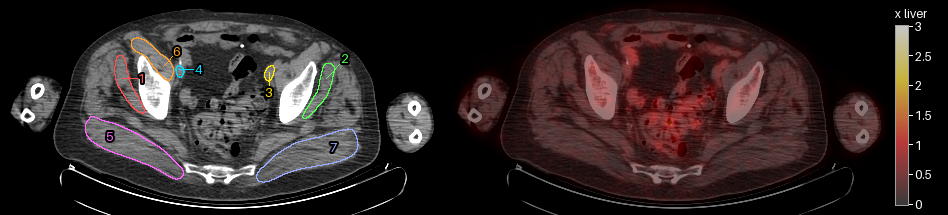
18F-FDG PET/CT, axial view; CT on the left, PET fused with CT on the right.
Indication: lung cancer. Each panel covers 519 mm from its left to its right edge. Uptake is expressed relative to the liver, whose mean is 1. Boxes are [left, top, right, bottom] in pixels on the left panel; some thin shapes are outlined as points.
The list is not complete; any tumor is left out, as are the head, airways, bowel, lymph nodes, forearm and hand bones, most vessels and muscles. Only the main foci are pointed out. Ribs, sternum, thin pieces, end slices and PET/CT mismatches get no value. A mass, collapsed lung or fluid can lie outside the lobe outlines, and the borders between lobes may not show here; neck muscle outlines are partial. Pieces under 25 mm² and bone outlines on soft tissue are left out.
The slice passes through the pelvis.
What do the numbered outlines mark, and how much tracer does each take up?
1: right gluteus minimus, mean uptake 0.3 times the liver's
2: left gluteus minimus, mean uptake 0.3 times the liver's
3: left external iliac vein
4: right external iliac vein
5: right gluteus maximus, mean uptake 0.2 times the liver's
6: right iliopsoas, mean uptake 0.4 times the liver's
7: left gluteus maximus, mean uptake 0.2 times the liver's
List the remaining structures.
Left external iliac artery: [273, 60, 280, 67]
Left gluteus medius: [300, 68, 356, 134]; mean uptake 0.3 times the liver's
Right gluteus medius: [85, 58, 118, 117]; mean uptake 0.3 times the liver's
Left iliopsoas: [273, 45, 320, 88]; mean uptake 0.3 times the liver's
Left ilium: [279, 62, 315, 122]; mean uptake 0.5 times the liver's
Right ilium: [138, 56, 169, 118]; mean uptake 0.6 times the liver's
Sacrum: [184, 164, 254, 182]; mean uptake 0.2 times the liver's